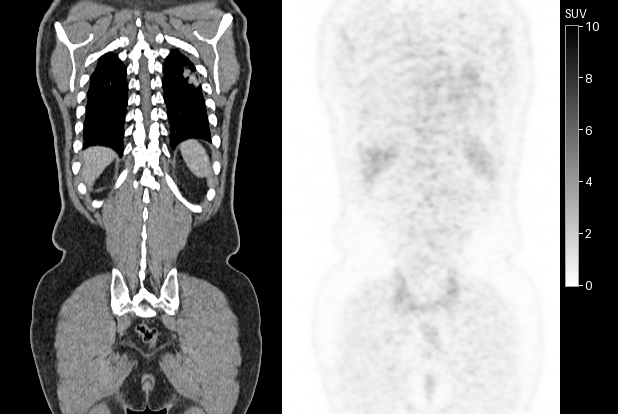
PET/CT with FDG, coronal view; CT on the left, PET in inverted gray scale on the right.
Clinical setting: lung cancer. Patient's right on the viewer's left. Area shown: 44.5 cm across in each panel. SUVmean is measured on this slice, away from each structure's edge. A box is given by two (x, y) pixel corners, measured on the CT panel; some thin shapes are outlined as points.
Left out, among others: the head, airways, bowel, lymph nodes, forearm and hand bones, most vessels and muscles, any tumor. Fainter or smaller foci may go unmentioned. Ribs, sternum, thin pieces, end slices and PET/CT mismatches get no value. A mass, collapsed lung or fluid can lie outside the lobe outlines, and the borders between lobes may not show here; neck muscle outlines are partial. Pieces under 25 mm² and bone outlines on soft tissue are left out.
The plane lies in the back part of the trunk.
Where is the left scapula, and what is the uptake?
Outline (226, 13) (229, 13) (231, 20) (229, 22) (229, 25) (226, 26) (215, 43) (215, 51) (217, 52) (216, 70) (218, 93) (216, 91) (216, 84) (214, 80) (214, 62) (216, 59) (214, 49) (211, 44) (209, 44) (206, 40) (201, 40) (193, 32) (195, 30) (200, 37) (204, 37) (205, 39) (212, 39) (218, 31) (222, 17); SUVmean 1.0.
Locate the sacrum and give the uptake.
Outline (141, 279) (144, 289) (155, 296) (156, 300) (161, 294) (165, 302) (173, 305) (173, 314) (166, 312) (162, 306) (153, 306) (152, 304) (150, 308) (155, 313) (153, 316) (139, 316) (134, 310) (127, 310) (122, 314) (118, 314) (117, 307) (118, 305) (119, 307) (122, 306) (126, 296) (132, 302) (134, 296) (139, 293) (142, 287); SUVmean 1.6.
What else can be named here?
Left deep back muscles: (146, 180)-(187, 291) and (142, 15)-(161, 46); SUVmean 1.0
Right ribs: outline (115, 39) (118, 39) (119, 46) (113, 50) (104, 51) (98, 55) (94, 61) (90, 61) (88, 65) (85, 66) (86, 60) (90, 54) (97, 54) (98, 52) (103, 51) and (119, 51)-(125, 59) and (127, 64)-(132, 74) and (80, 75)-(87, 85) and (129, 79)-(134, 87) and (78, 92)-(84, 102) and (128, 94)-(134, 104) and (76, 107)-(83, 117) and (126, 111)-(133, 121) and (76, 124)-(81, 134) and (125, 126)-(132, 136) and (74, 140)-(80, 151) and (124, 144)-(130, 153) and (73, 161)-(78, 173) and (116, 170)-(125, 186) and (78, 184)-(84, 192) and (92, 200)-(101, 205)
Left ilium: (160, 268)-(178, 308); SUVmean 2.1
Left ribs: outline (166, 36) (173, 37) (174, 39) (182, 41) (186, 45) (190, 45) (196, 52) (197, 57) (180, 46) (170, 44) and (159, 49)-(168, 57) and (154, 62)-(161, 72) and (196, 66)-(206, 76) and (155, 75)-(160, 87) and (202, 84)-(210, 93) and (156, 92)-(162, 102) and (205, 99)-(214, 110) and (158, 109)-(165, 119) and (208, 114)-(215, 125) and (160, 126)-(166, 134) and (212, 137)-(218, 147) and (162, 144)-(168, 154) and (214, 161)-(218, 173) and outline (166, 176) (171, 178) (179, 196) (188, 204) (199, 206) (200, 211) (192, 211) (184, 201) (174, 194) (174, 191) (166, 181) and (207, 189)-(214, 199)
Right ilium: (111, 268)-(127, 312); SUVmean 2.1
Right lower lobe: (83, 62)-(126, 154); SUVmean 1.0, below the liver
Right scapula: outline (56, 22) (61, 26) (64, 35) (73, 45) (75, 43) (83, 43) (89, 38) (89, 34) (92, 34) (90, 40) (81, 46) (76, 46) (72, 52) (74, 64) (72, 89) (70, 87) (70, 79) (73, 72) (73, 64) (68, 47) (57, 36); SUVmean 1.5
Vertebrae (parts of 16 levels): (136, 19)-(140, 25) and (137, 32)-(143, 38) and (156, 34)-(162, 42) and (120, 37)-(127, 46) and (133, 41)-(149, 51) and (128, 51)-(140, 63) and (144, 51)-(157, 63) and (148, 60)-(153, 72) and (133, 62)-(138, 74) and (151, 81)-(154, 89) and (136, 82)-(138, 89) and (136, 96)-(138, 104) and (152, 96)-(155, 104) and (151, 109)-(157, 121) and (134, 111)-(141, 126) and (133, 124)-(144, 145) and (149, 124)-(158, 141) and (132, 142)-(159, 166) and (133, 165)-(136, 171) and (154, 165)-(161, 175) and (141, 169)-(154, 188) and (133, 180)-(136, 186) and (155, 182)-(158, 188) and (142, 189)-(148, 201) and (142, 208)-(146, 220) and (142, 225)-(145, 239) and (142, 242)-(145, 256) and (141, 259)-(144, 269); SUVmean 1.5
Left lower lobe: (162, 51)-(209, 147); SUVmean 1.4, below the liver
Right upper lobe: (93, 52)-(120, 72)
Spleen: (179, 139)-(211, 177); SUVmean 2.1, below the liver
Right deep back muscles: (104, 174)-(141, 293) and (118, 17)-(136, 46); SUVmean 0.9
Right gluteus maximus: (57, 274)-(129, 413); SUVmean 0.8
Left gluteus maximus: (161, 275)-(237, 413); SUVmean 0.7
Liver: (81, 146)-(115, 184); SUVmean 2.5